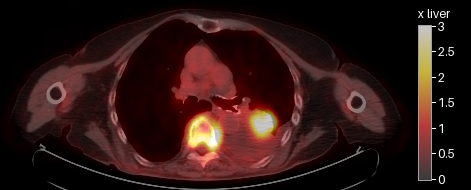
FDG PET/CT, transverse slice; fused image.
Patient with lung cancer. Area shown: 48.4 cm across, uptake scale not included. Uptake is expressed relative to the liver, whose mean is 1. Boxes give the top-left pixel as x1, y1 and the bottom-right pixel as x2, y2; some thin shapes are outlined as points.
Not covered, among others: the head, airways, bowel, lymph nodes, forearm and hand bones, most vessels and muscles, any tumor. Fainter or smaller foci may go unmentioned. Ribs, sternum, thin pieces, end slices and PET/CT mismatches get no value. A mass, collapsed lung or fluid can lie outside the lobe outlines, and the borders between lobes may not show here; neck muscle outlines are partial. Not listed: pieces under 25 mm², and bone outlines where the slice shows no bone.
Chest.
[{"structure": "left lower lobe", "location": "x1=265 y1=102 x2=293 y2=115"}, {"structure": "right lower lobe", "location": "x1=119 y1=101 x2=211 y2=161", "uptake": "mean uptake 0.2 times the liver's"}, {"structure": "left upper lobe", "location": "x1=204 y1=30 x2=294 y2=110 and x1=272 y1=112 x2=290 y2=135", "uptake": "mean uptake 0.3 times the liver's"}, {"structure": "right upper lobe", "location": "x1=116 y1=20 x2=204 y2=118", "uptake": "mean uptake 0.2 times the liver's"}, {"structure": "aorta", "location": "x1=185 y1=46 x2=213 y2=74 and x1=218 y1=112 x2=239 y2=133", "uptake": "mean uptake 0.8 times the liver's"}, {"structure": "pulmonary artery", "location": "x1=184 y1=66 x2=230 y2=92", "uptake": "mean uptake 0.8 times the liver's"}, {"structure": "left deep back muscles", "location": "x1=208 y1=161 x2=231 y2=171"}, {"structure": "right deep back muscles", "location": "x1=177 y1=160 x2=200 y2=172"}, {"structure": "left humerus", "location": "x1=347 y1=92 x2=364 y2=111", "uptake": "mean uptake 0.2 times the liver's"}, {"structure": "right humerus", "location": "x1=47 y1=82 x2=65 y2=103", "uptake": "mean uptake 0.2 times the liver's"}, {"structure": "sternum", "location": "x1=198 y1=18 x2=221 y2=32"}, {"structure": "vertebra", "location": "x1=189 y1=118 x2=215 y2=146 and x1=187 y1=153 x2=217 y2=166", "uptake": "no mean, as the focus overlaps it"}, {"structure": "right ribs", "location": "x1=117 y1=62 x2=126 y2=78 and x1=109 y1=92 x2=114 y2=104 and x1=112 y1=113 x2=117 y2=124 and x1=119 y1=130 x2=126 y2=143 and x1=135 y1=155 x2=151 y2=166"}, {"structure": "left ribs", "location": "x1=290 y1=70 x2=297 y2=82 and x1=295 y1=94 x2=301 y2=108 and x1=292 y1=113 x2=298 y2=125 and x1=281 y1=131 x2=290 y2=145 and x1=252 y1=157 x2=270 y2=167"}]
A focus of increased uptake lies at the edge of the spine, at x1=186 y1=114 x2=222 y2=153; peak over 3 x liver, where the scale ends. A focus of increased uptake lies in the chest, left of the midline, next to the left upper lobe and the left lower lobe, at x1=248 y1=109 x2=277 y2=139; peak over 3 x liver, where the scale ends. At the edge of a vertebra, degenerative change or muscle can take up FDG; infection, inflammation or a tumor can look the same.